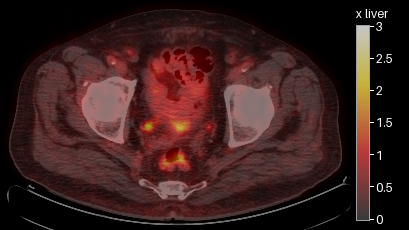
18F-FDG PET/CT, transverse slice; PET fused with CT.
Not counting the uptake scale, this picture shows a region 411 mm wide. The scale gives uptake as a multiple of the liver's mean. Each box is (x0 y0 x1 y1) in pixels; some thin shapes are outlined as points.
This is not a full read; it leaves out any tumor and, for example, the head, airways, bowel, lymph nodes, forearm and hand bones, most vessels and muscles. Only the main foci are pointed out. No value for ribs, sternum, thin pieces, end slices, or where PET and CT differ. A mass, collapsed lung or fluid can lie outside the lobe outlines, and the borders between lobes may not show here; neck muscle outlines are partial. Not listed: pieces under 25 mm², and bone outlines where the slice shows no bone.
The slice passes through the pelvis.
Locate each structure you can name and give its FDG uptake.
On this slice:
- Left external iliac or femoral artery: (240 62 250 71)
- Right external iliac or femoral artery: (107 57 115 65)
- Left external iliac or femoral vein: (228 68 240 81)
- Right external iliac or femoral vein: (115 62 126 74)
- Left gluteus maximus: outline 313,143 318,146 318,158 310,168 302,172 252,185 225,198 212,200 203,197 209,187 252,157 290,154; mean uptake 0.3 times the liver's
- Right gluteus maximus: (34 140 141 198); mean uptake 0.3 times the liver's
- Left gluteus medius: (274 86 317 151); mean uptake 0.3 times the liver's
- Right gluteus medius: (36 80 67 142); mean uptake 0.3 times the liver's
- Left gluteus minimus: outline 287,81 294,84 292,108 274,136 260,142 279,106 283,86; mean uptake 0.3 times the liver's
- Right gluteus minimus: (60 83 90 133); mean uptake 0.4 times the liver's
- Left iliopsoas: (240 59 285 85); mean uptake 0.2 times the liver's
- Right iliopsoas: (74 55 113 78); mean uptake 0.4 times the liver's
- Left ilium and acetabulum: (224 85 273 147); mean uptake 0.3 times the liver's
- Right ilium and acetabulum: (82 77 135 143); mean uptake 0.4 times the liver's
- Sacrum: (140 180 205 199); mean uptake 0.3 times the liver's
- Left femur: (243 99 254 113)
- Right femur: (93 89 117 113)
There is increased uptake at (146 124 150 128) (peak uptake 2.5 times the liver's mean).